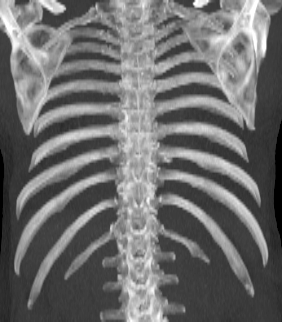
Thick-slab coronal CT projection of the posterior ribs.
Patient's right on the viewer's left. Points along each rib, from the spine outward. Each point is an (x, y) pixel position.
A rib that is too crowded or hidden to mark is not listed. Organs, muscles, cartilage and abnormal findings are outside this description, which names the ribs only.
Right 1st rib: (84, 22)
Right 2nd rib: (64, 25)
Right 3rd rib: (106, 36) (85, 31)
Right 4th rib: (108, 51) (87, 46) (67, 53)
Right 5th rib: (109, 66) (88, 64) (67, 68)
Right 6th rib: (108, 87) (87, 85) (66, 88)
Right 7th rib: (108, 108) (87, 108) (66, 112)
Right 8th rib: (108, 130) (87, 133) (67, 139)
Right 9th rib: (109, 152) (88, 158) (67, 169)
Right 10th rib: (108, 175) (87, 182) (66, 196)
Right 11th rib: (108, 203) (87, 216) (66, 238)
Right 12th rib: (108, 236) (87, 252) (68, 272)
Left 2nd rib: (202, 13)
Left 3rd rib: (164, 31)
Left 4th rib: (166, 46) (185, 37)
Left 5th rib: (167, 63) (188, 56)
Left 6th rib: (167, 83) (188, 78) (208, 79)
Left 7th rib: (166, 105) (187, 100) (208, 103)
Left 8th rib: (166, 128) (187, 128) (208, 131)
Left 9th rib: (167, 152) (188, 154) (208, 162)
Left 10th rib: (166, 174) (187, 178) (208, 187)
Left 11th rib: (166, 198) (187, 205) (208, 224)
Left 12th rib: (166, 233) (187, 243)